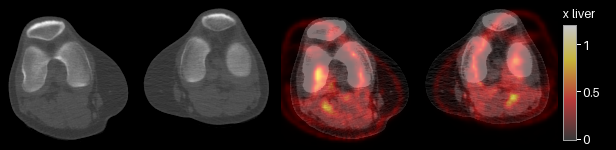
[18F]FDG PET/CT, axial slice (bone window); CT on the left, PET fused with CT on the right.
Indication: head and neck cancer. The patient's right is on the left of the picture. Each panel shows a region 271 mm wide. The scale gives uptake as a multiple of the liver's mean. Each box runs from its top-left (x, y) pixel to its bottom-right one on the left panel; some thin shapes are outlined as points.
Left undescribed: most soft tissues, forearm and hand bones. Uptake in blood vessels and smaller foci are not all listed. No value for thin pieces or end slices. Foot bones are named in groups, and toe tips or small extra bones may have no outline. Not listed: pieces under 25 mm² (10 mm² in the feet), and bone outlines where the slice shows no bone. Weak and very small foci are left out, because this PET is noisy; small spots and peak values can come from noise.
Level of the knees.
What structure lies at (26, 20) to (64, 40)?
Right kneecap, about 0.2 x liver.
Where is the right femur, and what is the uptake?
At (20, 40) to (91, 93); about 0.2 x liver.
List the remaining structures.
Left femur: (180, 35) to (211, 84) and (224, 40) to (250, 80); about 0.3 x liver
Left kneecap: (202, 13) to (235, 30); about 0.2 x liver